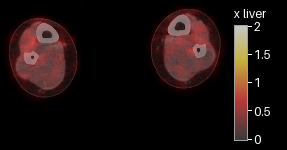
FDG PET/CT, transverse slice; fused image.
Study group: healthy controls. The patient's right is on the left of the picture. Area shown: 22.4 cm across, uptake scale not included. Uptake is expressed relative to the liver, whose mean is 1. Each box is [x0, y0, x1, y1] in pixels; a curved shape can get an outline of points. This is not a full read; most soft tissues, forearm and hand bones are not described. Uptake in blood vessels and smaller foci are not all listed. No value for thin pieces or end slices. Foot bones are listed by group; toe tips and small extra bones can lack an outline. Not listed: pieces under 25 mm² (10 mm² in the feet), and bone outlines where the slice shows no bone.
Lower legs.
| Structure | Location | Uptake |
|---|---|---|
| left fibula | [193, 44, 206, 57] | - |
| right fibula | [24, 51, 38, 64] | - |
| left tibia | [168, 14, 190, 36] | mean uptake 0.1 times the liver's |
| right tibia | [36, 23, 58, 43] | mean uptake 0.1 times the liver's |